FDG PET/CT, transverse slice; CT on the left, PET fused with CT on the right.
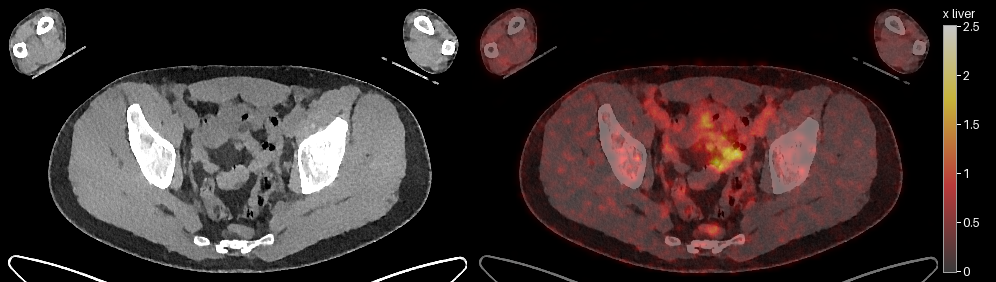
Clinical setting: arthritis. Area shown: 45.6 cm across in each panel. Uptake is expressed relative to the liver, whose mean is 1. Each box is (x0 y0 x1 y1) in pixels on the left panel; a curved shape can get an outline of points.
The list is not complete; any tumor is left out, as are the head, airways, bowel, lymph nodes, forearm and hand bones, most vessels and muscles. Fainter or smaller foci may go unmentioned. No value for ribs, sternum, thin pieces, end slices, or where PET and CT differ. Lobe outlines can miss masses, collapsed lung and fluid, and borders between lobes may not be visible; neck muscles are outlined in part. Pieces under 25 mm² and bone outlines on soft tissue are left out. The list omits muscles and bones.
The slice passes through the pelvis.
The left external iliac artery is at (292 104 303 115). Right external iliac artery at (174 99 185 111). Left external iliac vein, (281 113 297 137), mean uptake 0.9 times the liver's. Right external iliac vein, (181 108 197 129), mean uptake 0.8 times the liver's.